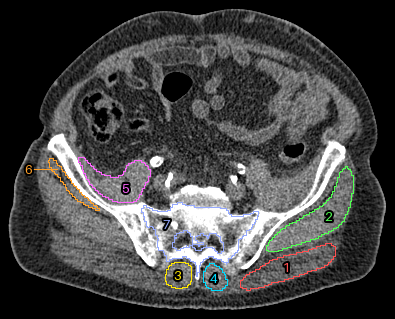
CT, axial slice, soft-tissue window.
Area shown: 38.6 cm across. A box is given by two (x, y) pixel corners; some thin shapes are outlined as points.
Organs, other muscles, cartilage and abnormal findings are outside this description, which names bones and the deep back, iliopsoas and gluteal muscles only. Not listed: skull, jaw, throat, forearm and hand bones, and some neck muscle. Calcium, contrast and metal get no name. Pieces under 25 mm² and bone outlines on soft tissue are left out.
Pelvis.
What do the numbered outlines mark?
1: left gluteus maximus
2: left gluteus medius
3: right paraspinal muscles
4: left paraspinal muscles
5: right iliopsoas muscle
6: right gluteus minimus
7: sacrum
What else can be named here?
Left iliac bone: outline (329, 141) (343, 145) (344, 158) (332, 171) (323, 192) (311, 206) (290, 216) (272, 231) (254, 262) (246, 269) (238, 267) (236, 259) (246, 237) (255, 229) (259, 213) (288, 211) (310, 192)
Right iliac bone: outline (60, 133) (95, 193) (115, 204) (142, 204) (143, 224) (156, 245) (154, 264) (147, 264) (138, 255) (134, 242) (113, 213) (87, 198) (72, 183) (58, 157) (47, 147) (51, 137)
Right gluteus maximus: (49, 232)-(156, 287)
Right gluteus medius: outline (42, 171) (54, 178) (78, 205) (124, 229) (127, 241) (119, 245) (108, 244) (66, 228) (49, 213) (43, 202) (38, 187) (38, 174)
Left iliopsoas muscle: (245, 149)-(322, 208)
Vertebra: (181, 185)-(223, 196)